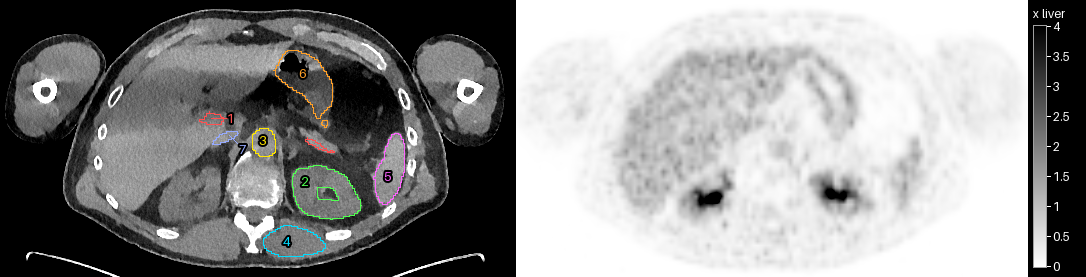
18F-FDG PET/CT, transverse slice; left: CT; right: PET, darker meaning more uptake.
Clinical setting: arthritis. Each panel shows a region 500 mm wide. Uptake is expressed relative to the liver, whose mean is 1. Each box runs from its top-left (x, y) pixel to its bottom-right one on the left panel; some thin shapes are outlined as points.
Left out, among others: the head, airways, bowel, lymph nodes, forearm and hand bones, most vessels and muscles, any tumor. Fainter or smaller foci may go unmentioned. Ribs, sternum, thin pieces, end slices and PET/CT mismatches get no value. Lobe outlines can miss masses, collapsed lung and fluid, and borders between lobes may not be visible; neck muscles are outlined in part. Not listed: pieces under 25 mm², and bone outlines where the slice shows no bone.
The slice passes through the abdomen.
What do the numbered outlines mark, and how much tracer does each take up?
1: portal and splenic vein
2: left kidney, mean uptake 1.4 times the liver's
3: aorta, mean uptake 0.7 times the liver's
4: left deep back muscles, mean uptake 0.3 times the liver's
5: spleen, mean uptake 0.9 times the liver's
6: stomach, mean uptake 0.7 times the liver's
7: inferior vena cava
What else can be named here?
Left adrenal gland: (288, 142) to (300, 158)
Right adrenal gland: (210, 145) to (217, 149)
Right kidney: (158, 166) to (220, 221); mean uptake 1.6 times the liver's
Liver: (103, 42) to (289, 208); here 1.0 times the whole liver's mean
Pancreas: (305, 130) to (334, 150)
Right deep back muscles: (183, 223) to (245, 256); mean uptake 0.3 times the liver's
Left humerus: (457, 79) to (483, 102); mean uptake 0.2 times the liver's
Right humerus: (32, 77) to (56, 102); mean uptake 0.3 times the liver's
Vertebrae (parts of two levels): (235, 211) to (244, 222) and (264, 216) to (274, 224) and outline (238, 222) (244, 222) (253, 229) (262, 223) (269, 223) (272, 228) (254, 237) (254, 247) (257, 250) (247, 251) (247, 248) (252, 244) (252, 239) (236, 225)
Right ribs: (107, 86) to (122, 107) and (98, 124) to (105, 139) and (94, 157) to (100, 170) and (106, 195) to (117, 208) and (158, 229) to (179, 238)
Left ribs: (376, 52) to (385, 70) and (398, 89) to (410, 110) and (408, 128) to (416, 143) and (408, 160) to (414, 174) and (381, 205) to (394, 217) and (324, 230) to (351, 239)
On PET there is increased uptake at (304, 179) to (341, 203), in or next to the left kidney (peak over 4 x liver, where the scale ends). Increased uptake in or close to the right kidney lies at (176, 188) to (207, 210) and (208, 178) to (214, 187); brightest of these: peak over 4 x liver, where the scale ends.